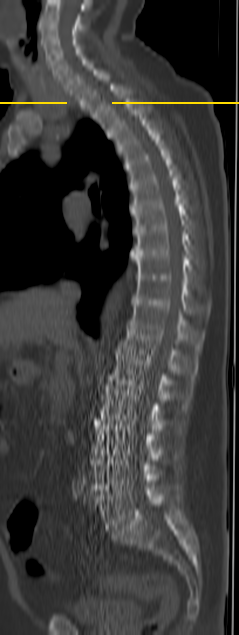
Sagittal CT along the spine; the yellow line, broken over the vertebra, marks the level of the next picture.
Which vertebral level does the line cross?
Level: T1.
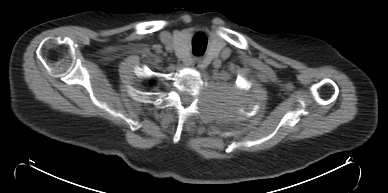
CT, axial slice, soft-tissue window.
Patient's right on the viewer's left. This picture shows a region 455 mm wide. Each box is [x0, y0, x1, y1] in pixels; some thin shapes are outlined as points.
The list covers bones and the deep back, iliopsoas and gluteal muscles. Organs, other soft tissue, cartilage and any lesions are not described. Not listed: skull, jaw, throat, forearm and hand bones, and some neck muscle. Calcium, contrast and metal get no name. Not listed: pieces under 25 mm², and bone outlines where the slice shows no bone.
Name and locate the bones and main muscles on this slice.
Part of C7: [180, 69, 197, 74]. The T1 vertebra is at [173, 74, 202, 93]. The part of T2 is at outline 171,92 177,94 184,109 195,99 198,109 198,112 185,117 179,138 175,142 173,139 179,123 178,109 174,105 156,106. The left rib 1 is at [236, 77, 249, 89]. Left rib 2: [245, 105, 259, 115]. Right rib 1: [135, 67, 174, 79]. Right rib 2 at [128, 88, 171, 102]. The left clavicle is at [218, 29, 247, 47]. Right clavicle: [136, 22, 163, 33]. The left humerus is at [311, 78, 337, 104]. Right humerus at [36, 38, 76, 76]. Left scapula: outline 301,109 305,113 292,125 283,123 269,138 248,145 246,149 233,147 227,151 233,143 256,141 268,136 288,112. Right scapula at outline 77,59 89,73 95,97 111,109 137,121 134,128 96,104 82,85 69,84 62,79. The left paraspinal muscles are at [185, 115, 205, 138]. Right paraspinal muscles: [154, 107, 176, 132].